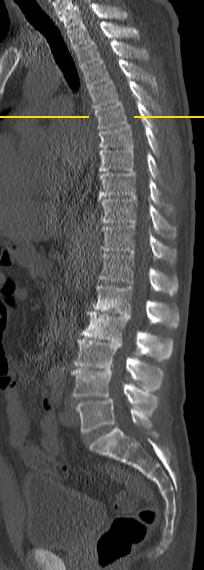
Sagittal CT along the spine; the yellow line, broken over the vertebra, marks the level of the next picture.
Level: T6.
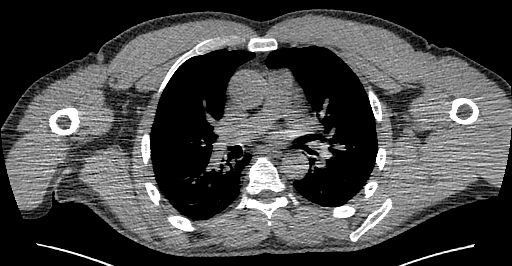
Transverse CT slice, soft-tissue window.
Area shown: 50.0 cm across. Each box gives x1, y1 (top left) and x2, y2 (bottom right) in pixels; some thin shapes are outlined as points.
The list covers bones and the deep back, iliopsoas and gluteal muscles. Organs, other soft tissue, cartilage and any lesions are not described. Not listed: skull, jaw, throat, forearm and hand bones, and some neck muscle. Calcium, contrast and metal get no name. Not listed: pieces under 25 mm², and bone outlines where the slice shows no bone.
[{"structure": "T6 vertebra", "location": "x1=248 y1=159 x2=283 y2=193 and x1=248 y1=199 x2=287 y2=216"}, {"structure": "left 3rd rib", "location": "x1=369 y1=91 x2=380 y2=119"}, {"structure": "left 4th rib", "location": "x1=377 y1=148 x2=385 y2=167"}, {"structure": "left 5th rib", "location": "x1=366 y1=182 x2=376 y2=196"}, {"structure": "left 6th rib", "location": "x1=335 y1=207 x2=354 y2=216"}, {"structure": "right 3rd rib", "location": "x1=161 y1=46 x2=199 y2=87"}, {"structure": "right 4th rib", "location": "x1=141 y1=134 x2=150 y2=161"}, {"structure": "right 5th rib", "location": "x1=146 y1=184 x2=159 y2=204"}, {"structure": "right 6th rib", "location": "x1=169 y1=216 x2=193 y2=230"}, {"structure": "right 7th rib", "location": "x1=236 y1=195 x2=247 y2=209"}, {"structure": "sternum", "location": "x1=249 y1=38 x2=277 y2=51"}, {"structure": "left humerus", "location": "x1=450 y1=98 x2=478 y2=124"}, {"structure": "right humerus", "location": "x1=49 y1=108 x2=79 y2=135"}, {"structure": "left scapula", "location": "outline 387,199 390,199 391,206 384,216 357,239 351,239 350,235"}, {"structure": "left deep back muscles", "location": "x1=274 y1=210 x2=311 y2=235"}, {"structure": "right deep back muscles", "location": "x1=224 y1=211 x2=265 y2=238"}]